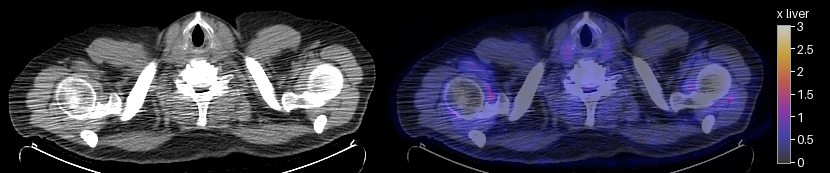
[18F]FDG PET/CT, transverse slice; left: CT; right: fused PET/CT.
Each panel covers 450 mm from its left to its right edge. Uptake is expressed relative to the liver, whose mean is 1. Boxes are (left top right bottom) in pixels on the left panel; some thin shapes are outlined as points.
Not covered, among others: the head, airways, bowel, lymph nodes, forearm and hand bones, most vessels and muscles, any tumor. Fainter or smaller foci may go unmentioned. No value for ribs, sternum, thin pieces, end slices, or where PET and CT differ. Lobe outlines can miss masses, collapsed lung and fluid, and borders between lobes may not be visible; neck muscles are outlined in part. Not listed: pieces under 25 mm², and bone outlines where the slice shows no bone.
The slice passes through the lower neck.
The left thyroid lobe is at (215 41 219 47). Left deep back muscles (part) (209 97 232 123): mean uptake 0.5 times the liver's. The right deep back muscles (part) are at (169 99 194 123), mean uptake 0.5 times the liver's. Left clavicle outline 247,59 251,59 261,68 283,110 275,109 265,100: mean uptake 0.2 times the liver's. Right clavicle outline 150,65 153,65 154,71 141,104 133,115 122,121 117,116 140,76: mean uptake 0.2 times the liver's. Left humerus, (307 63 343 104), mean uptake 0.2 times the liver's. The right humerus is at (56 76 96 120), mean uptake 0.2 times the liver's. Left scapula (281 90 322 111) and (314 115 326 131): mean uptake 0.3 times the liver's. Right scapula (90 94 121 119) and (80 129 96 145): mean uptake 0.4 times the liver's. Cervical vertebrae (parts of two levels): (181 61 215 80) and outline 213,71 217,81 226,75 231,75 232,78 207,101 205,123 201,125 198,124 197,102 190,95 179,92 175,81 186,84 184,76 199,80 191,87 196,93 204,93 211,84 202,80.